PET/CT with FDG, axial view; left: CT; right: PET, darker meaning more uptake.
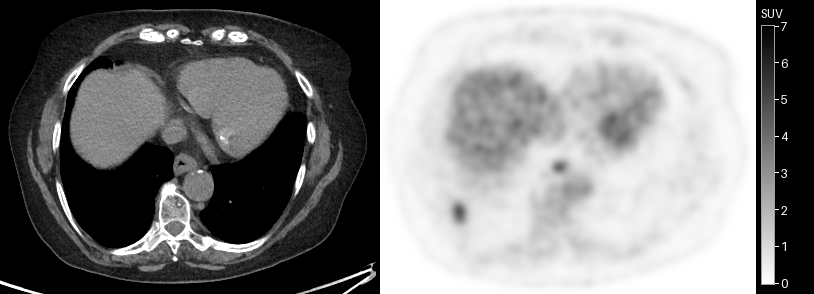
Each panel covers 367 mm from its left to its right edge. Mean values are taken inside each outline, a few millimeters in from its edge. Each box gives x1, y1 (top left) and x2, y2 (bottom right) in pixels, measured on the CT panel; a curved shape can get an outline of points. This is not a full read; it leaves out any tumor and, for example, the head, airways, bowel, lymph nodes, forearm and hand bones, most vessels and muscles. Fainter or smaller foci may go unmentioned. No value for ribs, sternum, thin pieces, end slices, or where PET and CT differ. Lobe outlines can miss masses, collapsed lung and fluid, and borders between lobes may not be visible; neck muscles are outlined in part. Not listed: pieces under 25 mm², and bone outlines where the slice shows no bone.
Level of the lung bases and upper abdomen.
[{"structure": "liver", "location": "x1=69 y1=68 x2=168 y2=168", "uptake": "mean SUV 3.0"}, {"structure": "lower lobe of the left lung", "location": "x1=202 y1=112 x2=305 y2=242", "uptake": "mean SUV 0.5"}, {"structure": "lower lobe of the right lung", "location": "x1=60 y1=82 x2=173 y2=247", "uptake": "mean SUV 0.9 away from the focus"}, {"structure": "middle lobe of the right lung", "location": "x1=78 y1=57 x2=110 y2=78"}, {"structure": "heart muscle", "location": "outline 258,68 273,69 281,76 287,89 287,105 273,132 257,149 244,156 232,156 214,137 210,113 237,84", "uptake": "mean SUV 1.9"}, {"structure": "right atrium", "location": "x1=176 y1=106 x2=186 y2=113"}, {"structure": "left ventricle", "location": "x1=221 y1=77 x2=277 y2=142", "uptake": "mean SUV 3.0"}, {"structure": "right ventricle", "location": "x1=178 y1=57 x2=257 y2=114", "uptake": "mean SUV 1.7"}, {"structure": "aorta", "location": "x1=183 y1=169 x2=213 y2=199", "uptake": "mean SUV 2.4"}, {"structure": "IVC", "location": "x1=162 y1=119 x2=185 y2=144", "uptake": "mean SUV 2.1"}, {"structure": "left paraspinal muscles", "location": "x1=180 y1=244 x2=222 y2=262", "uptake": "mean SUV 0.8"}, {"structure": "right paraspinal muscles", "location": "x1=137 y1=244 x2=169 y2=262", "uptake": "mean SUV 1.3"}, {"structure": "vertebrae (parts of two levels)", "location": "outline 171,190 186,200 189,227 202,239 204,249 198,249 186,238 177,238 185,228 177,220 163,226 173,239 162,239 146,249 160,229 160,200 and x1=167 y1=241 x2=179 y2=252", "uptake": "mean SUV 1.9"}, {"structure": "right ribs", "location": "x1=63 y1=67 x2=81 y2=94 and x1=53 y1=125 x2=59 y2=153 and x1=57 y1=184 x2=82 y2=237 and outline 156,224 155,232 143,249 126,254 114,252 139,241"}, {"structure": "left ribs", "location": "x1=297 y1=74 x2=312 y2=98 and x1=307 y1=125 x2=314 y2=143 and x1=294 y1=167 x2=303 y2=194 and x1=203 y1=236 x2=262 y2=251"}]
A focus of increased uptake lies in the lower lobe of the right lung, at x1=76 y1=208 x2=82 y2=216; SUV up to 4.5 here.